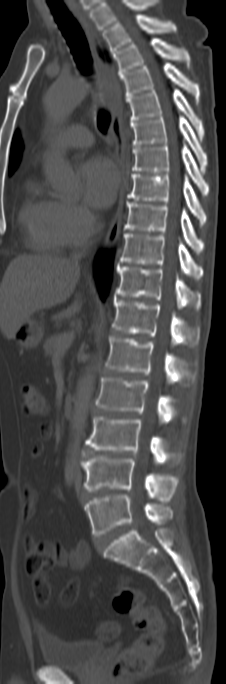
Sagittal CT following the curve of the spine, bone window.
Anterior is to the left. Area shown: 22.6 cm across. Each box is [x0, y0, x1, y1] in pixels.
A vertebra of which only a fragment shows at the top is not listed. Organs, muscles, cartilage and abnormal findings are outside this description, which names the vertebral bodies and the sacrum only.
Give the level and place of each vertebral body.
Vertebral levels from the top down:
- T1: [91, 5, 113, 27]
- T2: [104, 25, 128, 49]
- T3: [116, 47, 142, 70]
- T4: [122, 69, 151, 94]
- T5: [129, 93, 160, 119]
- T6: [134, 120, 166, 143]
- T7: [135, 147, 167, 170]
- T8: [132, 177, 167, 200]
- T9: [128, 204, 166, 230]
- T10: [122, 234, 163, 263]
- T11: [118, 267, 161, 296]
- T12: [113, 301, 158, 332]
- L1: [108, 339, 151, 371]
- L2: [97, 378, 147, 410]
- L3: [89, 417, 141, 449]
- L4: [84, 456, 133, 489]
- L5: [86, 495, 130, 533]
- Sacrum and coccyx: [104, 528, 201, 668]